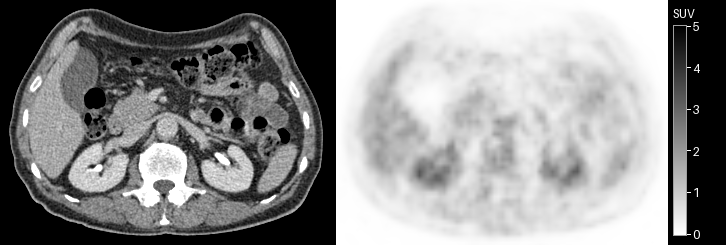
18F-FDG PET/CT, transverse slice; CT on the left, PET in inverted gray scale on the right.
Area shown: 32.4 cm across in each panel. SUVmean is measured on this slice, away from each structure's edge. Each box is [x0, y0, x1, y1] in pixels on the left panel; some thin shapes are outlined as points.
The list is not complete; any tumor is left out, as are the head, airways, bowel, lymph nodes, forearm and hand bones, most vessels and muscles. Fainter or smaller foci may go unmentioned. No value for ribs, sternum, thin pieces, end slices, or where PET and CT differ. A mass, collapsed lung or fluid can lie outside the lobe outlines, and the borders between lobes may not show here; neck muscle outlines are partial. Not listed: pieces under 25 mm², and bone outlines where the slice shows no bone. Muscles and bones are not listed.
Abdomen.
Gallbladder, [61, 48, 97, 112], SUVmean 0.4. Left kidney, [201, 145, 252, 190], SUVmean 2.1. The right kidney is at [69, 144, 128, 190], SUVmean 2.1. The liver is at [29, 41, 83, 177], SUVmean 1.5. The pancreas is at [115, 88, 157, 123], SUVmean 1.3. Spleen [258, 144, 297, 192]: SUVmean 1.4. Aorta, [156, 116, 177, 137], SUVmean 1.7. The inferior vena cava is at [124, 121, 148, 140], SUVmean 1.0.